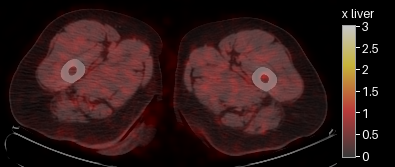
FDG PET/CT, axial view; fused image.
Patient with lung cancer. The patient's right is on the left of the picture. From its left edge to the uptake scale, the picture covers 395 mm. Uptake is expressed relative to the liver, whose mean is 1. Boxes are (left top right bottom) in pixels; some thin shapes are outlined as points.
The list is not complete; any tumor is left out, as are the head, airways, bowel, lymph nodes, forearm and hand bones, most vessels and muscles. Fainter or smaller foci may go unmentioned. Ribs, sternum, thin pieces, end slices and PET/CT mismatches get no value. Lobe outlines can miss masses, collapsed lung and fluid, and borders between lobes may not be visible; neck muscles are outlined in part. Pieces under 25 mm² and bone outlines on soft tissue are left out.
Level of the upper thighs, below the pelvic bones.
| Structure | Location | Uptake |
|---|---|---|
| left gluteus maximus | (250 106 279 131) | mean uptake 0.3 times the liver's |
| right gluteus maximus | (54 99 80 120) | mean uptake 0.3 times the liver's |
| left femur | (252 67 276 91) | mean uptake 0.4 times the liver's |
| right femur | (61 59 84 83) | mean uptake 0.4 times the liver's |